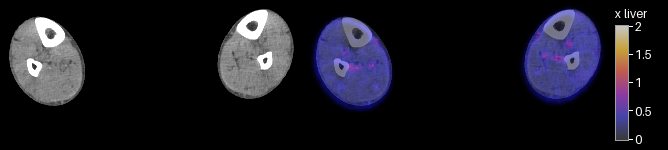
18F-FDG PET/CT, axial slice; CT on the left, PET fused with CT on the right.
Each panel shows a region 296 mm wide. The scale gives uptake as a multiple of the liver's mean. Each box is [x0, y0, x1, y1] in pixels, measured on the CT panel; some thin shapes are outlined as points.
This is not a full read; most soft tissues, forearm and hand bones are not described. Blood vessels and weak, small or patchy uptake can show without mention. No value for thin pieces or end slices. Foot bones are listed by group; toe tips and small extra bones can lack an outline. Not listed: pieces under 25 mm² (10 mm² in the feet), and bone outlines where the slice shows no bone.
The slice passes through the lower legs.
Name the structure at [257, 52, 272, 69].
Left fibula.
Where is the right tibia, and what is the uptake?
At [35, 17, 64, 47]; mean uptake 0.1 times the liver's.
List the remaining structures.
Left tibia: [237, 10, 267, 39]; mean uptake 0.1 times the liver's
Right fibula: [27, 58, 41, 76]